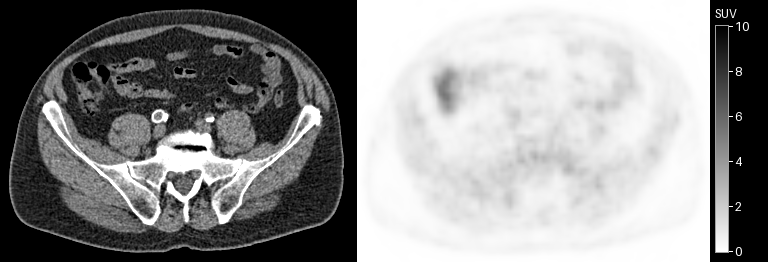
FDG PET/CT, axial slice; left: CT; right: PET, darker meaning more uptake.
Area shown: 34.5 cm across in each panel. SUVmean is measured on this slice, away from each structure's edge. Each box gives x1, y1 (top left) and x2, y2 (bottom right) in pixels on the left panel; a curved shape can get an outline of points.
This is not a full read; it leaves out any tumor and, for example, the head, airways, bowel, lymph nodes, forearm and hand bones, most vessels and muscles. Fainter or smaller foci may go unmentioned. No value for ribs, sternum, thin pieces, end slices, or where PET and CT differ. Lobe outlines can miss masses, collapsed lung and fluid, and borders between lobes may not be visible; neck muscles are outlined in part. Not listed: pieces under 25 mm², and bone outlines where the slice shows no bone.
Pelvis.
[{"structure": "left iliac artery", "location": "x1=206 y1=113 x2=214 y2=121"}, {"structure": "right iliac artery", "location": "x1=152 y1=110 x2=166 y2=123"}, {"structure": "left iliac vein", "location": "x1=195 y1=119 x2=211 y2=132"}, {"structure": "right iliac vein", "location": "x1=152 y1=124 x2=165 y2=138"}, {"structure": "left deep back muscles", "location": "x1=192 y1=195 x2=212 y2=227", "uptake": "SUVmean 0.6"}, {"structure": "right deep back muscles", "location": "x1=159 y1=199 x2=180 y2=229", "uptake": "SUVmean 0.7"}, {"structure": "left gluteus maximus", "location": "x1=242 y1=196 x2=280 y2=215", "uptake": "SUVmean 0.8"}, {"structure": "right gluteus maximus", "location": "x1=58 y1=188 x2=134 y2=231", "uptake": "SUVmean 1.0"}, {"structure": "left gluteus medius", "location": "outline 312,128 317,130 317,137 297,177 271,194 252,197 250,187", "uptake": "SUVmean 1.1"}, {"structure": "right gluteus medius", "location": "outline 41,127 46,128 85,170 111,185 120,200 112,204 102,203 53,175 39,150 38,130", "uptake": "SUVmean 1.1"}, {"structure": "left psoas", "location": "x1=216 y1=111 x2=252 y2=149", "uptake": "SUVmean 1.1"}, {"structure": "left iliacus", "location": "outline 293,119 295,123 288,138 277,149 262,157 247,157 247,151 252,148 282,138", "uptake": "SUVmean 0.8"}, {"structure": "right iliopsoas", "location": "x1=69 y1=115 x2=148 y2=161", "uptake": "SUVmean 0.8"}, {"structure": "left ilium", "location": "outline 307,104 317,108 318,124 313,124 288,150 264,167 249,182 231,217 225,223 219,223 212,206 215,193 235,177 242,161 262,161 280,150 292,135", "uptake": "SUVmean 1.4"}, {"structure": "right ilium", "location": "outline 49,101 57,102 69,134 85,155 99,164 128,162 126,167 132,180 143,185 158,201 160,212 154,223 144,223 109,179 62,140 42,110", "uptake": "SUVmean 1.4"}, {"structure": "sacrum", "location": "outline 161,145 169,145 175,150 209,150 213,156 232,161 238,159 240,164 228,177 209,184 202,180 197,192 186,202 188,211 184,215 184,204 166,192 167,182 171,182 179,195 186,196 201,177 200,169 193,167 185,172 170,169 158,191 145,178 130,174 129,162 152,158", "uptake": "SUVmean 2.0"}, {"structure": "vertebra", "location": "x1=173 y1=131 x2=211 y2=146"}]
There is also increased uptake at x1=81 y1=73 x2=94 y2=107 (peak SUV 5.3 in this picture), outside the named organs.